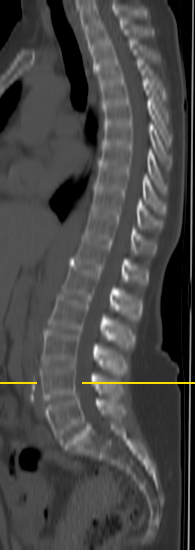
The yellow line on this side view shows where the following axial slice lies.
Level: L4.
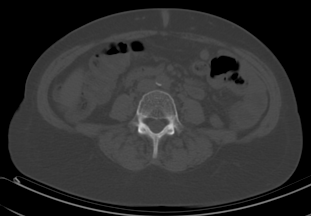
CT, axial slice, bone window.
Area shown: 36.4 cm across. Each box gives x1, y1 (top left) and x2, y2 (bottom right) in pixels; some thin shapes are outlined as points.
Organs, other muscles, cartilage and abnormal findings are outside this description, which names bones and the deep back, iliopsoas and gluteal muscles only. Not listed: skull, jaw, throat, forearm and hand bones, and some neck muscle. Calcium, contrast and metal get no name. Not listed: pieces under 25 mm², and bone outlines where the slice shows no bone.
Structures:
L4 vertebra: x1=130 y1=90 x2=182 y2=157
Left deep back muscles: x1=161 y1=134 x2=209 y2=171
Right deep back muscles: x1=100 y1=131 x2=150 y2=168
Left psoas: x1=182 y1=98 x2=202 y2=123
Right psoas: x1=110 y1=94 x2=133 y2=119